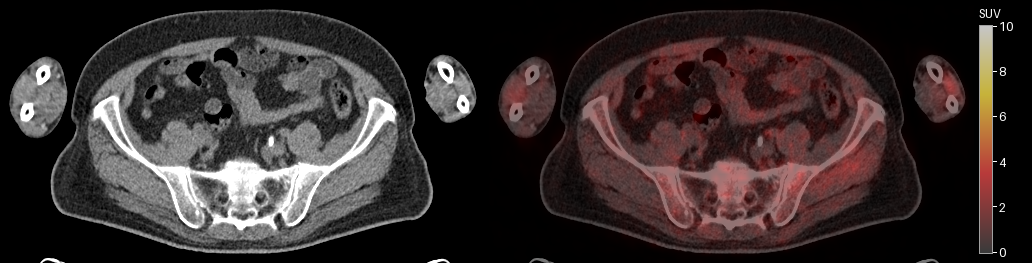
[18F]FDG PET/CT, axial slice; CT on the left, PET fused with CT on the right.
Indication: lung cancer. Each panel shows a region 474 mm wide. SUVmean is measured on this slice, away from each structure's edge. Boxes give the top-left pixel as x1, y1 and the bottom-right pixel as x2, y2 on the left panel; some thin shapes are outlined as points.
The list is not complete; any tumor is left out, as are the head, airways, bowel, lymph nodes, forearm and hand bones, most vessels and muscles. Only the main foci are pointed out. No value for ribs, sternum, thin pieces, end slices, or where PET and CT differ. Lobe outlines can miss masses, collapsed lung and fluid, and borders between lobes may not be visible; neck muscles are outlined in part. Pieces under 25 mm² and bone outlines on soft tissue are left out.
Pelvis.
Anatomy and uptake:
- Left iliac artery: x1=280 y1=129 x2=289 y2=135
- Right iliac artery: x1=193 y1=122 x2=203 y2=131
- Left iliac vein: x1=266 y1=141 x2=285 y2=155
- Right iliac vein: x1=200 y1=132 x2=212 y2=144
- Left deep back muscles: x1=249 y1=227 x2=269 y2=238
- Right deep back muscles: x1=212 y1=224 x2=237 y2=238; SUVmean 1.3
- Left gluteus maximus: outline 370,187 376,189 377,194 365,205 327,221 308,234 293,237 293,230 302,226 313,213; SUVmean 1.0
- Right gluteus maximus: outline 107,189 120,190 147,206 165,210 192,235 172,231 148,215 118,205 106,194; SUVmean 0.7
- Left gluteus medius: outline 387,127 394,129 396,140 385,171 379,177 315,205 313,198 321,184 333,173 368,153; SUVmean 1.7
- Right gluteus medius: outline 93,132 102,135 119,156 165,185 171,198 168,205 156,205 120,184 104,180 96,172 90,154 89,138; SUVmean 0.8
- Right gluteus minimus: x1=112 y1=142 x2=123 y2=154
- Left iliopsoas: x1=286 y1=110 x2=366 y2=163; SUVmean 1.0
- Right iliopsoas: x1=124 y1=121 x2=200 y2=164; SUVmean 1.0
- Left ilium: outline 370,98 379,98 391,105 394,120 386,121 357,154 327,172 315,187 303,217 294,225 286,225 283,213 292,200 300,165 331,164 348,152 363,132; SUVmean 1.6
- Right ilium: outline 112,95 118,96 118,114 134,148 156,164 180,165 186,170 186,186 202,219 197,228 187,225 176,211 167,182 124,151 103,119 93,114 96,105; SUVmean 1.4
- Sacrum: x1=186 y1=161 x2=297 y2=229; SUVmean 1.2